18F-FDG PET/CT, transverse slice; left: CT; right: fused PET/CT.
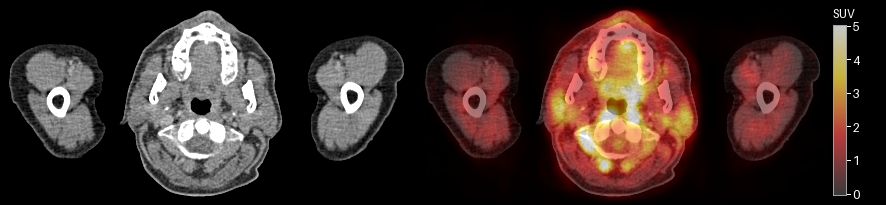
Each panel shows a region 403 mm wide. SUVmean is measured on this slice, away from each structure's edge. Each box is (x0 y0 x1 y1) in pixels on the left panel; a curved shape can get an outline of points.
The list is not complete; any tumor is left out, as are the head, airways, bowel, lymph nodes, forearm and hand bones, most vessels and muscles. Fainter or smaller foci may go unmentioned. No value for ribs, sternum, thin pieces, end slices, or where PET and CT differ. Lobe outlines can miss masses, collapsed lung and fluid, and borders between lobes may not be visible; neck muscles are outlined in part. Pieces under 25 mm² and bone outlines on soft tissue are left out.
Level of the upper cervical spine.
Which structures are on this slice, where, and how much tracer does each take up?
Anatomy and uptake:
Left humerus: (341 82 363 113); SUVmean about 0.7
Right humerus: (47 87 69 117); SUVmean about 0.7
Cervical vertebrae (parts of two levels): (178 120 193 140) and (195 120 208 133) and (211 121 223 142) and (158 126 173 139) and (231 129 242 140) and (180 147 208 159)
An area of increased uptake lies at the level of the upper neck, near the midline, next to the spine, covering (162 40 232 171); peak over SUV 5, where the scale ends. Focal uptake at the level of the upper neck, far right of the midline, at (136 93 149 121): peak SUV 4.2 in this picture. A focus of increased uptake lies at the level of the upper neck, far left of the midline, at (257 109 274 134); peak SUV 3.9 in this picture. Focal uptake at the level of the upper neck, far left of the midline, at (246 117 256 125): peak SUV 3.8 in this picture. A focus of increased uptake lies at the level of the upper neck, over 4 cm in front of the spine, near the midline, at (195 19 204 22); peak SUV 3.4 in this picture. A focus of increased uptake lies at the level of the upper neck, left of the midline, next to the spine, at (228 142 233 150); peak SUV 3.2 in this picture.